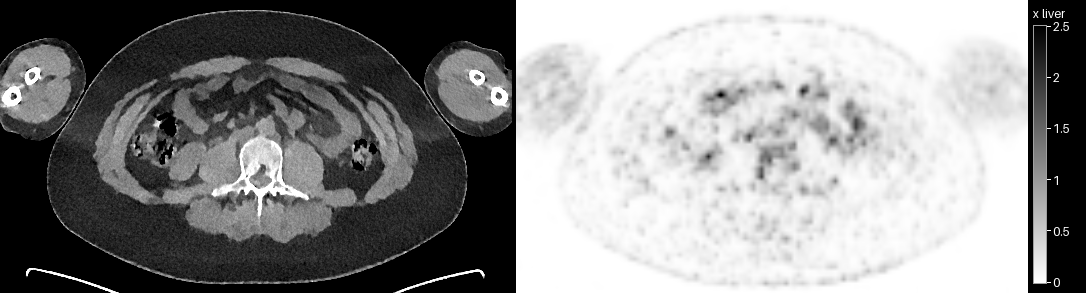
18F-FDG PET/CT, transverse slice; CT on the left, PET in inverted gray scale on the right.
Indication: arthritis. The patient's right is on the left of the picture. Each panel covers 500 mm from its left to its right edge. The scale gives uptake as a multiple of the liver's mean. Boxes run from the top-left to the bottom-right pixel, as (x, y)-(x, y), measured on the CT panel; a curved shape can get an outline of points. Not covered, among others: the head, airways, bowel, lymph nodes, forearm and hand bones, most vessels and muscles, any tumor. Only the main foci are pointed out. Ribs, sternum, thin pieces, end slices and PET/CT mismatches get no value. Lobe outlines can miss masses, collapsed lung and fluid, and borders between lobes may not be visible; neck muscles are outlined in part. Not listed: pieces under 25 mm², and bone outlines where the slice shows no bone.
Abdominal level.
Right kidney at (170, 152)-(195, 179). Aorta (256, 117)-(274, 134): mean uptake 0.7 times the liver's. The inferior vena cava is at (245, 128)-(251, 133). Left deep back muscles, (264, 199)-(328, 240), mean uptake 0.2 times the liver's. Right deep back muscles (191, 198)-(256, 238): mean uptake 0.2 times the liver's. Left psoas (284, 142)-(320, 186): mean uptake 0.2 times the liver's. Right psoas, (200, 141)-(236, 185), mean uptake 0.1 times the liver's. The vertebra is at outline (256, 137) (274, 141) (280, 146) (281, 180) (297, 192) (288, 194) (276, 190) (274, 194) (269, 191) (265, 194) (261, 198) (260, 223) (259, 201) (252, 191) (245, 193) (241, 188) (213, 194) (215, 189) (235, 183) (241, 177) (239, 151) (247, 141), mean uptake 0.8 times the liver's.